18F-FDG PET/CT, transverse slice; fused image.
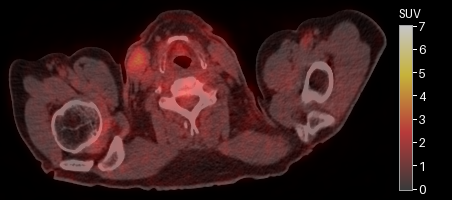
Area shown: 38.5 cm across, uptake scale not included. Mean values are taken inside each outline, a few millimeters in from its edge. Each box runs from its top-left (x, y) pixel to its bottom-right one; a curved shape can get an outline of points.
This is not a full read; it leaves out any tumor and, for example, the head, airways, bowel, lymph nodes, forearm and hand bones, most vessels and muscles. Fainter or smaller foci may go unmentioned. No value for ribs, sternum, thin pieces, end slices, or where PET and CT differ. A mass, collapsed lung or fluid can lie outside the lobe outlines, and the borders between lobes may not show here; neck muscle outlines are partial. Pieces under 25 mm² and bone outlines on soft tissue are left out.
Middle of the neck.
[{"structure": "left deep back muscles (part)", "location": "(201, 117) to (214, 136)"}, {"structure": "right deep back muscles (part)", "location": "(169, 128) to (179, 138)"}, {"structure": "left clavicle", "location": "(296, 122) to (321, 140)"}, {"structure": "right clavicle", "location": "(99, 136) to (124, 169)", "uptake": "SUVmean 0.9"}, {"structure": "left humerus", "location": "(301, 61) to (333, 105)", "uptake": "SUVmean 0.7"}, {"structure": "right humerus", "location": "(51, 100) to (102, 152)", "uptake": "SUVmean 0.6"}, {"structure": "left scapula", "location": "(310, 111) to (333, 128)"}, {"structure": "right scapula", "location": "(61, 159) to (92, 171)"}, {"structure": "cervical vertebrae (parts of two levels)", "location": "(173, 77) to (194, 87) and outline (196, 80) (202, 83) (204, 92) (215, 89) (215, 101) (197, 112) (194, 119) (197, 131) (193, 128) (192, 135) (190, 120) (179, 111) (161, 107) (160, 99) (174, 99) (178, 106) (191, 111) (200, 101) (199, 95) (187, 93) (195, 87) and (170, 85) to (185, 95) and (155, 86) to (160, 93)"}]
A focus of increased uptake lies in the middle of the neck, far right of the midline, at (133, 54) to (142, 64); peak SUV 3.2 in this picture.